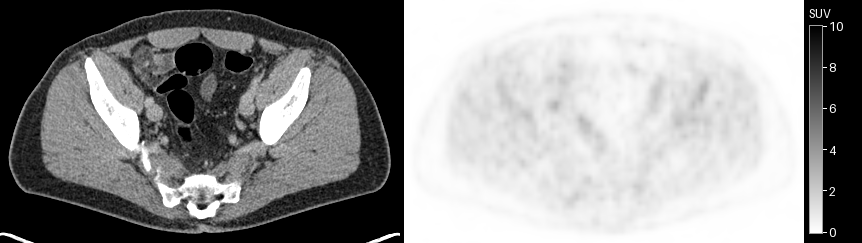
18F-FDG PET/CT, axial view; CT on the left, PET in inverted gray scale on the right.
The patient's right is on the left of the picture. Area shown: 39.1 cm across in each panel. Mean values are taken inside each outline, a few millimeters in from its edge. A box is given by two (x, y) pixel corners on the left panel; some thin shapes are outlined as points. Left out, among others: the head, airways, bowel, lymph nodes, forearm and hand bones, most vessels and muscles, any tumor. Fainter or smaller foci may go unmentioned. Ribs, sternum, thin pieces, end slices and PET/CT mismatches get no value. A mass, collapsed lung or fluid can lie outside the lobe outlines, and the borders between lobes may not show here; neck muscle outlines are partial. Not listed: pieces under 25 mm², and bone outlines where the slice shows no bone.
Pelvis.
[{"structure": "left iliac artery", "location": "(243, 75)-(260, 97)"}, {"structure": "right external iliac artery", "location": "(144, 97)-(153, 107)"}, {"structure": "left external iliac vein", "location": "(240, 95)-(254, 114)"}, {"structure": "right iliac vein", "location": "(147, 104)-(162, 120)"}, {"structure": "left gluteus maximus", "location": "(240, 141)-(356, 210)", "uptake": "SUVmean about 0.8"}, {"structure": "right gluteus maximus", "location": "(47, 148)-(163, 213)", "uptake": "SUVmean about 0.8"}, {"structure": "left gluteus medius", "location": "(278, 72)-(356, 153)", "uptake": "SUVmean about 1.1"}, {"structure": "right gluteus medius", "location": "(43, 72)-(117, 153)", "uptake": "SUVmean about 1.1"}, {"structure": "left gluteus minimus", "location": "outline (317, 71) (328, 72) (322, 105) (300, 130) (292, 133) (292, 124) (311, 96) (311, 78)", "uptake": "SUVmean about 1.3"}, {"structure": "right gluteus minimus", "location": "outline (75, 66) (82, 68) (89, 100) (111, 132) (112, 139) (90, 127) (77, 107) (72, 79)", "uptake": "SUVmean about 1.2"}, {"structure": "left iliopsoas", "location": "(255, 51)-(306, 103)", "uptake": "SUVmean about 1.0"}, {"structure": "right iliopsoas", "location": "(93, 55)-(142, 108)", "uptake": "SUVmean about 1.2"}, {"structure": "left ilium", "location": "(260, 68)-(310, 143)", "uptake": "SUVmean about 1.8"}, {"structure": "right ilium", "location": "outline (87, 58) (94, 64) (109, 93) (136, 114) (139, 147) (123, 145) (93, 105) (87, 79) and (143, 151)-(149, 170)", "uptake": "SUVmean about 1.7"}, {"structure": "sacrum", "location": "(158, 175)-(239, 217)", "uptake": "SUVmean about 1.1"}]